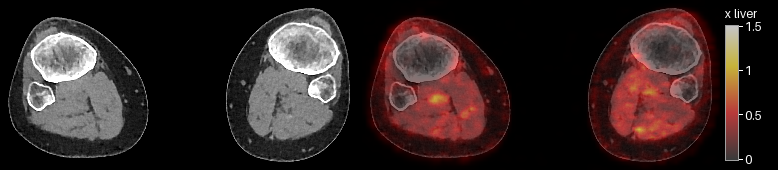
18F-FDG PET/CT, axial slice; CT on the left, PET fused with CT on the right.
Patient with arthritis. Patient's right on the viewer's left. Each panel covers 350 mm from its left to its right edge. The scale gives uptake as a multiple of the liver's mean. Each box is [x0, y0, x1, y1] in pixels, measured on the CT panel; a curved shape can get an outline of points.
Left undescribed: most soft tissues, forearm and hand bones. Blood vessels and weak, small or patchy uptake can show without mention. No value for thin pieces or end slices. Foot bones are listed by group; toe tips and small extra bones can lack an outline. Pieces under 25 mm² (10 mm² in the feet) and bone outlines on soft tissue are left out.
Knee region.
The left fibula is at [308, 75, 335, 102], mean uptake 0.1 times the liver's. Right fibula [27, 83, 54, 109]: mean uptake 0.1 times the liver's. Left tibia, [268, 23, 338, 74], mean uptake 0.1 times the liver's. Right tibia, [30, 32, 95, 82], mean uptake 0.1 times the liver's.